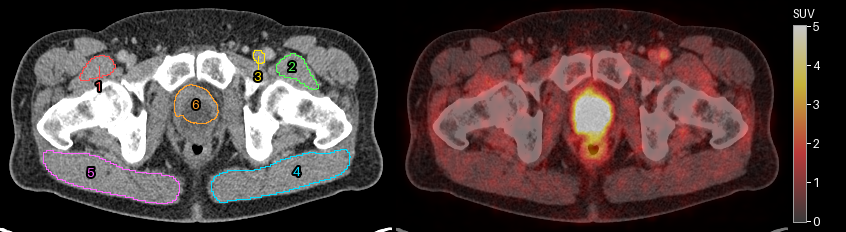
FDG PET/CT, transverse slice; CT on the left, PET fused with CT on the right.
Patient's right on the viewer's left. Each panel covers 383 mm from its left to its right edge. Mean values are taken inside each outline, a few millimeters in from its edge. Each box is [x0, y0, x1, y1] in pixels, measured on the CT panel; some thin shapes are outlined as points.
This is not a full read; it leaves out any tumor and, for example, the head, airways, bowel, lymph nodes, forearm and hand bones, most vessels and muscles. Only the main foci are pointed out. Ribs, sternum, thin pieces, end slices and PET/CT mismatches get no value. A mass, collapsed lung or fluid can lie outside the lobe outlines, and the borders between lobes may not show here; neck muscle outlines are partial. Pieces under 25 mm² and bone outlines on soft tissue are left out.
Pelvis.
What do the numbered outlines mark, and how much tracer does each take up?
1: right iliopsoas, SUVmean 0.6
2: left iliopsoas, SUVmean 1.1
3: left femoral vein
4: left gluteus maximus, SUVmean 0.7
5: right gluteus maximus, SUVmean 0.7
6: urinary bladder, peak above SUV 5, the top of the scale
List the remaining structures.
Left femoral artery: [265, 47, 275, 58]
Right femoral artery: [117, 50, 126, 60]
Right femoral vein: [125, 55, 135, 63]
Left acetabulum and ischium: [243, 106, 278, 160]; SUVmean 0.5
Left pubic bone: [197, 50, 233, 88]; SUVmean 0.7
Left acetabulum and superior pubic ramus: [247, 79, 259, 95]
Right acetabulum and ischium: [110, 110, 146, 162]; SUVmean 0.3
Right pubic bone: [154, 53, 193, 91]; SUVmean 0.8
Right acetabulum and superior pubic ramus: [122, 81, 146, 100]
Left femur: [260, 80, 351, 148]; SUVmean 0.5
Right femur: [37, 81, 131, 149]; SUVmean 0.5